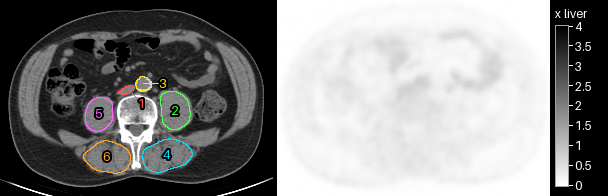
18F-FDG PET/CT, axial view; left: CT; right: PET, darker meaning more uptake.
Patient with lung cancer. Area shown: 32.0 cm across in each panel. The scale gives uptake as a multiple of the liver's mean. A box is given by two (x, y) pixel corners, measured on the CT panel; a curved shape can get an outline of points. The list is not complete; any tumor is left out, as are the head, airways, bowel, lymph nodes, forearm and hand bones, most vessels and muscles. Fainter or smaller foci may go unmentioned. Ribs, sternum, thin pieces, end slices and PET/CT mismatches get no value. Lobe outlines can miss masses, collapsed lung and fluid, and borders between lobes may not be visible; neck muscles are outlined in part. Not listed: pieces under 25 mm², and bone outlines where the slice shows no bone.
The slice passes through the abdomen.
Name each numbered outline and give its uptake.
1: inferior vena cava
2: left psoas, mean uptake 0.3 times the liver's
3: aorta
4: left deep back muscles, mean uptake 0.3 times the liver's
5: right psoas, mean uptake 0.3 times the liver's
6: right deep back muscles, mean uptake 0.3 times the liver's
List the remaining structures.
Vertebra: (117, 95)-(156, 167); mean uptake 0.5 times the liver's